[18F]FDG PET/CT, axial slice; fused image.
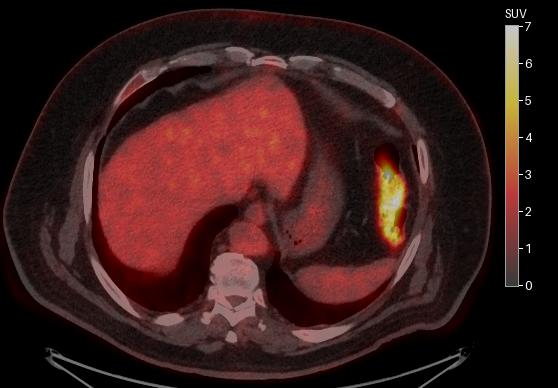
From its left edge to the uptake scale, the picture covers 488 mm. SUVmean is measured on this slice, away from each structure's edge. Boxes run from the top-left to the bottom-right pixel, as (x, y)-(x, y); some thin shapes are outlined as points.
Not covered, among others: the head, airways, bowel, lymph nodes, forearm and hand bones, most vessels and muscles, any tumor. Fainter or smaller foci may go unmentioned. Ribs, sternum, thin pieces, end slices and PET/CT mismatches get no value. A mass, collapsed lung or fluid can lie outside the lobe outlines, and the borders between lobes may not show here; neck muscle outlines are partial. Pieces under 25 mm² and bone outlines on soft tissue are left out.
Level of the lung bases and upper abdomen.
| Structure | Location | Uptake |
|---|---|---|
| liver | (98, 75)-(305, 268) | SUVmean 2.3 |
| left lower lobe | outline (275, 257) (276, 267) (294, 290) (317, 305) (350, 305) (373, 294) (385, 283) (387, 285) (373, 301) (339, 321) (298, 325) (284, 316) (269, 299) (266, 275) | SUVmean 0.6, well below the liver |
| right lower lobe | outline (98, 148) (94, 189) (97, 224) (106, 248) (126, 268) (145, 272) (154, 280) (165, 280) (180, 267) (195, 226) (217, 209) (226, 206) (236, 209) (230, 222) (211, 238) (207, 276) (199, 293) (174, 310) (152, 310) (138, 304) (115, 284) (98, 256) (92, 233) (92, 186) | SUVmean 0.7, well below the liver |
| right middle lobe | outline (184, 68) (196, 70) (147, 93) (129, 105) (111, 125) (118, 108) (138, 89) (160, 75) | - |
| spleen | (295, 258)-(394, 302) | SUVmean 1.6, below the liver |
| stomach | (280, 145)-(344, 256) | SUVmean 1.3, below the liver |
| aorta | (228, 221)-(267, 254) | SUVmean 1.8, below the liver |
| inferior vena cava | (214, 181)-(247, 204) | SUVmean 1.7, below the liver |
| left deep back muscles | (238, 321)-(290, 349) | SUVmean 0.6 |
| right deep back muscles | (170, 318)-(226, 342) | SUVmean 0.5 |
| sternum | (254, 56)-(284, 66) | - |
| vertebrae (parts of three levels) | (213, 254)-(257, 283) and (220, 291)-(245, 295) and (217, 298)-(229, 306) and (236, 299)-(253, 308) and (202, 305)-(253, 324) and (227, 332)-(235, 341) | SUVmean 1.0 |
| right ribs | outline (141, 71) (145, 71) (148, 82) (114, 106) (122, 89) and (84, 155)-(92, 222) and outline (93, 262) (125, 297) (138, 316) (126, 310) (109, 294) (100, 281) and (208, 288)-(215, 299) and (157, 314)-(182, 324) | - |
| left ribs | (418, 140)-(427, 182) and outline (417, 236) (419, 238) (414, 254) (403, 274) (393, 284) (398, 269) and (255, 290)-(263, 305) and (292, 328)-(346, 341) | - |
Increased uptake in the lower chest or upper abdomen, left of the midline covers (379, 165)-(404, 241) (peak above SUV 7, the top of the scale).